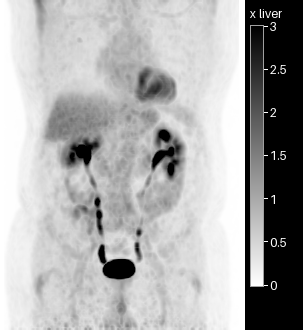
FDG PET maximum intensity projection (MIP), anterior view, from the shoulders to the upper thighs; darker means more uptake.
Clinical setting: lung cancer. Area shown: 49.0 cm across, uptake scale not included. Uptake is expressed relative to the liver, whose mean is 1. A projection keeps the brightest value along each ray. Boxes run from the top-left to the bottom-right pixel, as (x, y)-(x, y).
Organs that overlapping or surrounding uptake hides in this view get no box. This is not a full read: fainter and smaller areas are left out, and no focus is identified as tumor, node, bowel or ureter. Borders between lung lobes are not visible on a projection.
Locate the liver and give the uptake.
At (43, 90)-(147, 150); projected value about 1.3 x the liver's mean.
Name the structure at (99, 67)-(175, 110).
Heart, peak uptake 2.6 times the liver's mean.
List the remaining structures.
Urinary bladder: (97, 244)-(135, 280); peak over 3 x liver, where the scale ends
Spleen: (148, 103)-(198, 138); projected value about 0.7 x the liver's mean
Left kidney: (149, 127)-(186, 190); peak over 3 x liver, where the scale ends
Right kidney: (59, 140)-(106, 175); peak over 3 x liver, where the scale ends
There is a focus of increased uptake in the right arm or shoulder (peak uptake 1.6 times the liver's mean), at (35, 0)-(41, 8).
Further increased uptake at (95, 209)-(102, 235), (134, 242)-(140, 258) and (93, 197)-(100, 208) (highest among them: peak over 3 x liver, where the scale ends) lies outside the named organs, though on this projection it may overlap them. There is also increased uptake at (135, 229)-(140, 235) on this projection (peak uptake 2.8 times the liver's mean).